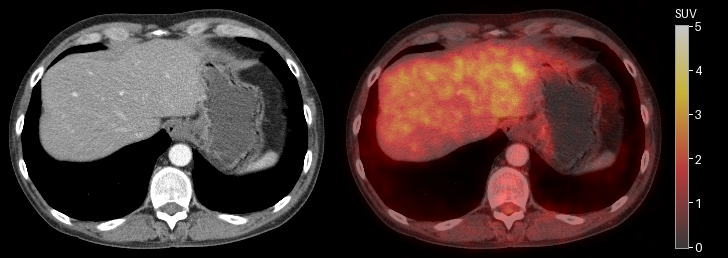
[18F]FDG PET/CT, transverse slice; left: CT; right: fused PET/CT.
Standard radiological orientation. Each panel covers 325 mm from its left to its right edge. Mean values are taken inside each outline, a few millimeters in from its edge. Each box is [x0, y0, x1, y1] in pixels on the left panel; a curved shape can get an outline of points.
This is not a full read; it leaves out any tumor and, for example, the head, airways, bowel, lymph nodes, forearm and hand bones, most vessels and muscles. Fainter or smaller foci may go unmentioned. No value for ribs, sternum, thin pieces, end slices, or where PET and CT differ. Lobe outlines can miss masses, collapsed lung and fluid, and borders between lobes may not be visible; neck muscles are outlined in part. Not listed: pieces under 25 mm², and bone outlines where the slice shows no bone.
Level of the lung bases and upper abdomen.
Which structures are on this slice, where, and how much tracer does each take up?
[{"structure": "liver", "location": "[41, 40, 206, 159]", "uptake": "SUVmean 2.1"}, {"structure": "left lower lobe", "location": "outline 270,49 279,55 293,75 302,101 306,148 299,176 285,196 265,208 245,213 209,208 198,199 195,191 193,150 197,150 221,174 227,175 245,175 265,169 289,153 292,112 287,103 286,89 274,70 261,60", "uptake": "SUVmean 0.4"}, {"structure": "right lower lobe", "location": "outline 36,84 39,84 40,101 37,139 53,160 91,163 130,144 148,140 161,130 168,135 168,146 154,161 145,196 136,208 111,219 87,220 69,216 44,199 27,171 21,137 and [55, 43, 102, 60]", "uptake": "SUVmean 0.3"}, {"structure": "left upper lobe", "location": "[238, 38, 269, 49]"}, {"structure": "spleen", "location": "[249, 152, 276, 166]"}, {"structure": "stomach", "location": "[195, 57, 263, 166]", "uptake": "SUVmean 0.4"}, {"structure": "aorta", "location": "[169, 144, 191, 165]", "uptake": "SUVmean 1.4"}, {"structure": "inferior vena cava", "location": "[133, 127, 148, 139]"}, {"structure": "left deep back muscles", "location": "[177, 217, 232, 239]", "uptake": "SUVmean 0.9"}, {"structure": "right deep back muscles", "location": "[118, 218, 166, 239]", "uptake": "SUVmean 0.9"}, {"structure": "vertebra", "location": "[150, 167, 191, 208] and [157, 210, 186, 226]", "uptake": "SUVmean 1.4"}, {"structure": "right ribs", "location": "[30, 69, 42, 86] and [16, 115, 23, 134] and [20, 160, 28, 179] and [52, 210, 71, 223] and [100, 220, 123, 230]"}, {"structure": "left ribs", "location": "[287, 60, 299, 77] and [304, 106, 311, 123] and [303, 152, 311, 173] and [274, 197, 289, 211] and [218, 215, 245, 223]"}]